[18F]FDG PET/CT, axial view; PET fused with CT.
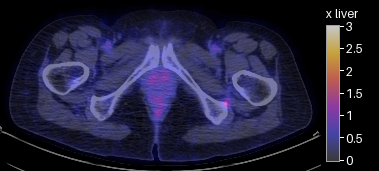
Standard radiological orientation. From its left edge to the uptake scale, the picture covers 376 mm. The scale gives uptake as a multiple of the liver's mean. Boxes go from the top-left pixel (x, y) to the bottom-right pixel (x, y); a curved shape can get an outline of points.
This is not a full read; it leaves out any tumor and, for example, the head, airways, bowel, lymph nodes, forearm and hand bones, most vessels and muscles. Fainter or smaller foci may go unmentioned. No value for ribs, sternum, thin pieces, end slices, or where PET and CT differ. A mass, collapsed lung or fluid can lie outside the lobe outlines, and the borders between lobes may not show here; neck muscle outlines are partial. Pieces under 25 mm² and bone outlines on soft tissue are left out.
Pelvis.
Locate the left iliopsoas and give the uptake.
At (225, 51) to (245, 68); mean uptake 0.3 times the liver's.
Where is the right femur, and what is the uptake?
At (42, 61) to (88, 94); mean uptake 0.3 times the liver's.
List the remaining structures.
Left femur: (232, 70) to (276, 105); mean uptake 0.3 times the liver's
Right gluteus maximus: outline (42, 90) (74, 114) (87, 120) (125, 126) (128, 129) (127, 134) (120, 138) (107, 138) (69, 128) (46, 118) (38, 108) (38, 97); mean uptake 0.2 times the liver's
Left ischium and pubic bone: outline (167, 43) (171, 44) (178, 62) (198, 87) (208, 96) (226, 104) (226, 115) (219, 123) (213, 123) (206, 116) (203, 106) (188, 85) (163, 65) (162, 49); mean uptake 0.4 times the liver's
Right ischium and pubic bone: outline (151, 44) (157, 45) (159, 49) (157, 65) (141, 74) (120, 94) (109, 116) (103, 120) (97, 119) (91, 111) (91, 98) (116, 91) (142, 62); mean uptake 0.4 times the liver's
Left gluteus maximus: (186, 104) to (280, 143); mean uptake 0.2 times the liver's
Right iliopsoas: (77, 46) to (96, 63); mean uptake 0.3 times the liver's